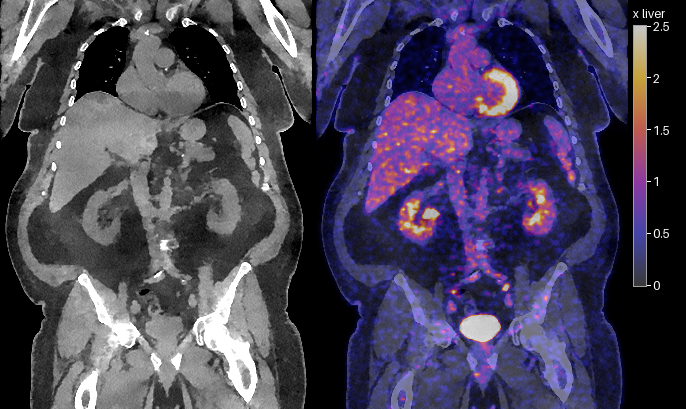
[18F]FDG PET/CT, coronal reformat; CT on the left, PET fused with CT on the right.
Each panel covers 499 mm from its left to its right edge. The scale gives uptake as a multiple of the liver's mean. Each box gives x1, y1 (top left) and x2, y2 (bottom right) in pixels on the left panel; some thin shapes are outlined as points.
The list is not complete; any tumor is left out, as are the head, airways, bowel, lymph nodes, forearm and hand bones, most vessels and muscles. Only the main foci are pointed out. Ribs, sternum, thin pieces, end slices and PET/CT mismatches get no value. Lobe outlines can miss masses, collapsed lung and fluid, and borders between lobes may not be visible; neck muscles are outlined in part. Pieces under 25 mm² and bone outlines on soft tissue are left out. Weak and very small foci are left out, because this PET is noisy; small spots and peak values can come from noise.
The plane lies in the middle of the trunk.
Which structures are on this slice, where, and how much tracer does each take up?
| Structure | Location | Uptake |
|---|---|---|
| left adrenal gland | x1=180 y1=168 x2=189 y2=179 | - |
| urinary bladder | x1=145 y1=316 x2=182 y2=338 | peak above 2.5 times the liver's mean, the top of the scale |
| left kidney | x1=207 y1=178 x2=240 y2=233 | mean uptake 1.4 times the liver's |
| right kidney | x1=81 y1=189 x2=118 y2=244 | mean uptake 1.5 times the liver's |
| liver | x1=49 y1=91 x2=184 y2=210 | here 1.0 times the whole liver's mean |
| left lower lobe | x1=211 y1=86 x2=240 y2=108 | mean uptake 0.2 times the liver's |
| right middle lobe | x1=75 y1=69 x2=121 y2=98 | mean uptake 0.2 times the liver's |
| left upper lobe | x1=169 y1=24 x2=235 y2=97 | mean uptake 0.2 times the liver's |
| right upper lobe | x1=79 y1=25 x2=127 y2=69 | mean uptake 0.2 times the liver's |
| pancreas | x1=180 y1=141 x2=214 y2=160 | mean uptake 0.7 times the liver's |
| spleen | x1=227 y1=114 x2=254 y2=153 | mean uptake 0.8 times the liver's |
| stomach | x1=179 y1=118 x2=205 y2=142 | mean uptake 0.7 times the liver's |
| myocardium | outline 176,70 192,71 203,83 203,102 192,112 182,114 165,112 158,102 157,93 172,109 187,109 199,97 197,85 191,78 185,75 169,78 169,75 | mean uptake 2.4 times the liver's |
| right atrium | x1=116 y1=68 x2=156 y2=113 | mean uptake 0.9 times the liver's |
| left ventricle | x1=155 y1=76 x2=198 y2=108 | mean uptake 1.5 times the liver's |
| aorta | x1=133 y1=35 x2=160 y2=84 and x1=158 y1=183 x2=171 y2=218 | mean uptake 0.9 times the liver's |
| right iliac artery | x1=145 y1=271 x2=163 y2=282 and x1=132 y1=300 x2=135 y2=304 | - |
| left iliac vein | x1=161 y1=259 x2=176 y2=275 and x1=188 y1=298 x2=196 y2=307 | mean uptake 0.9 times the liver's |
| right common iliac vein | x1=149 y1=258 x2=161 y2=272 | - |
| right iliac vein | x1=130 y1=304 x2=139 y2=313 | - |
| inferior vena cava | x1=130 y1=170 x2=158 y2=254 | mean uptake 0.8 times the liver's |
| portal and splenic vein | x1=109 y1=148 x2=132 y2=160 and x1=182 y1=159 x2=188 y2=165 | - |
| pulmonary artery | x1=154 y1=49 x2=171 y2=67 | mean uptake 0.9 times the liver's |
| left gluteus medius | x1=244 y1=275 x2=265 y2=330 | mean uptake 0.2 times the liver's |
| right gluteus medius | x1=57 y1=293 x2=81 y2=340 | mean uptake 0.2 times the liver's |
| left gluteus minimus | x1=232 y1=283 x2=246 y2=333 | mean uptake 0.3 times the liver's |
| right gluteus minimus | x1=80 y1=289 x2=93 y2=325 | mean uptake 0.2 times the liver's |
| left iliopsoas | x1=197 y1=265 x2=238 y2=314 | mean uptake 0.2 times the liver's |
| right iliopsoas | x1=93 y1=281 x2=126 y2=322 and x1=96 y1=360 x2=104 y2=373 | mean uptake 0.2 times the liver's |
| left ilium and acetabulum | outline 243,261 249,264 249,269 240,276 235,284 226,322 211,325 206,334 201,334 202,344 199,344 194,335 194,323 199,316 213,313 218,307 238,274 | mean uptake 0.5 times the liver's |
| left pubic bone | x1=171 y1=353 x2=181 y2=368 | - |
| right hip bone around the acetabulum | outline 81,273 87,275 92,288 106,310 111,324 130,323 134,325 139,333 140,343 121,344 112,326 98,319 89,291 77,279 77,276 | mean uptake 0.5 times the liver's |
| right pubic bone | x1=151 y1=353 x2=160 y2=369 | - |
| left clavicle | x1=166 y1=6 x2=176 y2=19 | - |
| right clavicle | x1=135 y1=10 x2=140 y2=18 | - |
| left femur | x1=204 y1=324 x2=256 y2=402 | mean uptake 0.3 times the liver's |
| right femur | x1=75 y1=369 x2=96 y2=408 and x1=107 y1=333 x2=118 y2=347 | mean uptake 0.3 times the liver's |
| left humerus | outline 259,0 270,0 277,12 282,15 296,46 295,57 288,52 272,30 | mean uptake 0.4 times the liver's |
| right humerus | outline 30,0 55,0 43,11 22,52 13,60 12,55 16,39 | mean uptake 0.4 times the liver's |
| right ribs | x1=112 y1=18 x2=126 y2=25 and x1=94 y1=29 x2=103 y2=34 and x1=80 y1=44 x2=87 y2=50 and x1=74 y1=61 x2=81 y2=69 and x1=71 y1=79 x2=75 y2=88 and x1=68 y1=96 x2=73 y2=105 and x1=61 y1=116 x2=64 y2=125 and x1=57 y1=141 x2=60 y2=148 and x1=51 y1=163 x2=55 y2=170 and x1=42 y1=191 x2=44 y2=194 | - |
| left ribs | x1=182 y1=18 x2=196 y2=25 and x1=209 y1=29 x2=217 y2=35 and x1=222 y1=45 x2=229 y2=53 and x1=230 y1=64 x2=235 y2=72 and x1=237 y1=81 x2=241 y2=89 and x1=240 y1=98 x2=245 y2=107 and x1=249 y1=116 x2=253 y2=124 and x1=256 y1=136 x2=260 y2=143 and x1=260 y1=158 x2=263 y2=164 and x1=261 y1=184 x2=268 y2=190 | - |
On PET there is increased uptake at x1=213 y1=211 x2=223 y2=224, x1=220 y1=194 x2=228 y2=203 and x1=222 y1=190 x2=226 y2=192, in or next to the left kidney (brightest of these: peak above 2.5 times the liver's mean, the top of the scale). Increased uptake in or close to the right kidney lies at x1=88 y1=223 x2=108 y2=233, x1=90 y1=201 x2=102 y2=219 and x1=106 y1=208 x2=122 y2=219; brightest of these: peak above 2.5 times the liver's mean, the top of the scale.